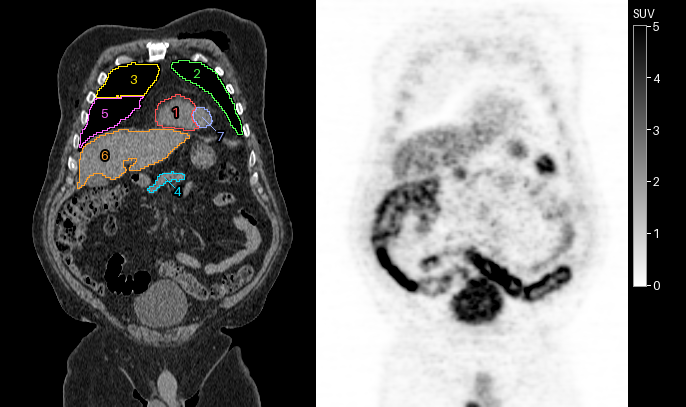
FDG PET/CT, coronal slice; CT on the left, PET in inverted gray scale on the right.
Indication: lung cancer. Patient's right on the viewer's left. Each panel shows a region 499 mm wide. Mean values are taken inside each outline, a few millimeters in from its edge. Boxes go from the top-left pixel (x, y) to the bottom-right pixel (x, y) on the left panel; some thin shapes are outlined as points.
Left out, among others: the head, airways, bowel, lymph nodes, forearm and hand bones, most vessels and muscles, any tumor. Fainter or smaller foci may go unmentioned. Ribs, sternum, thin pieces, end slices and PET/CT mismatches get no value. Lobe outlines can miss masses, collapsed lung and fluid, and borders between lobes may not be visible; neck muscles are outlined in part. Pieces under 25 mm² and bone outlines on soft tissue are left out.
The plane lies in the front part of the trunk.
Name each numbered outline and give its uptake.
1: right ventricle, SUVmean about 1.3
2: left upper lobe, SUVmean about 0.3
3: right upper lobe, SUVmean about 0.3
4: pancreas, SUVmean about 1.0
5: right middle lobe, SUVmean about 0.2
6: liver, SUVmean about 2.0
7: myocardium
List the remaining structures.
Urinary bladder: (136, 283) to (185, 325); peak over SUV 5, where the scale ends
Gallbladder: (85, 174) to (107, 187); SUVmean about 2.1
Stomach: (190, 141) to (215, 168) and (139, 174) to (149, 185); SUVmean about 1.8
Sternum: (147, 43) to (167, 61)
Right ribs: (115, 58) to (118, 65) and (97, 73) to (105, 83) and (86, 92) to (95, 102) and (80, 111) to (86, 123) and (73, 135) to (78, 147) and (68, 156) to (73, 168)
Left ribs: (194, 54) to (210, 61) and (216, 68) to (222, 76) and (226, 84) to (232, 93) and (236, 103) to (242, 113) and (243, 124) to (248, 136) and (249, 150) to (254, 164) and (253, 173) to (256, 175)
Increased uptake in or close to the urinary bladder lies at (138, 261) to (206, 320); peak over SUV 5, where the scale ends.
There is also increased uptake at (60, 246) to (101, 290) and (221, 158) to (236, 172) (highest among them: peak over SUV 5, where the scale ends), outside the named organs. Uptake is also increased at (205, 266) to (252, 299), (61, 191) to (80, 222), (151, 251) to (171, 260) and (104, 186) to (117, 200) (highest among them: peak over SUV 5, where the scale ends).